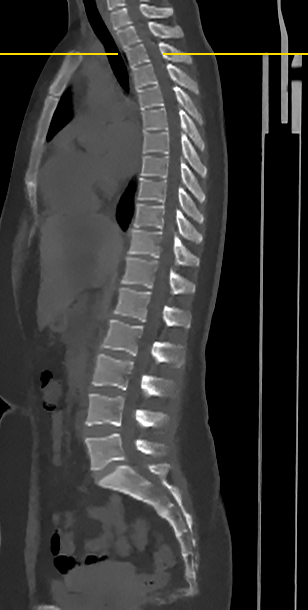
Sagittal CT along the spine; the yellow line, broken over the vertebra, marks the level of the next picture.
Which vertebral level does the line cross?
The line crosses the T3 vertebral body.
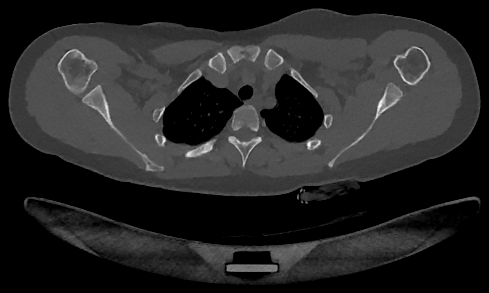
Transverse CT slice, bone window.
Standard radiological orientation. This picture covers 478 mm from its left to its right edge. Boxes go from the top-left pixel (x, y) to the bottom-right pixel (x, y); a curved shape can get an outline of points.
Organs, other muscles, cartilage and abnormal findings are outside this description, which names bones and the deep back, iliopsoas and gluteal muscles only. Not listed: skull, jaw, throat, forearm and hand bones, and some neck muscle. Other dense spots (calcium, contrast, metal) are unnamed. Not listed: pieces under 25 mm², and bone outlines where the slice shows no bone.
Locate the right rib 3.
At (156, 134) to (166, 146).
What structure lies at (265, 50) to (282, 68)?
Left clavicle.
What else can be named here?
Right rib 4: (187, 138) to (218, 157)
Left scapula: outline (389, 86) (396, 86) (402, 93) (396, 105) (384, 112) (374, 122) (370, 132) (331, 166) (331, 162) (372, 125) (378, 103)
Left humerus: (395, 46) to (429, 85)
Left paraspinal muscles: (250, 144) to (278, 167)
Right scapula: outline (94, 86) (99, 86) (104, 95) (111, 123) (132, 146) (161, 167) (159, 171) (149, 171) (143, 159) (108, 122) (83, 102) (85, 92)
Right rib 1: (177, 70) to (201, 92)
Left rib 3: (307, 139) to (319, 149)
T3: (231, 106) to (259, 131) and outline (258, 138) (260, 139) (259, 143) (248, 153) (245, 169) (241, 171) (240, 153) (229, 139) (240, 144) (247, 144) (252, 139)
Right paraspinal muscles: (211, 145) to (239, 167)
Left rib 1: (291, 70) to (316, 96)
Right humerus: (57, 49) to (95, 89)
Left rib 2: (324, 114) to (332, 127)
Right rib 2: (153, 107) to (164, 121)
Sternum: (224, 46) to (263, 63)
Right clavicle: (209, 53) to (225, 71)